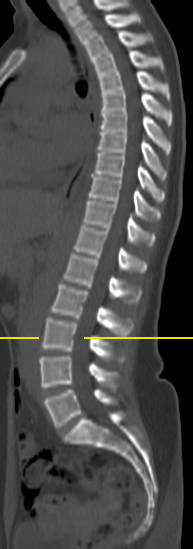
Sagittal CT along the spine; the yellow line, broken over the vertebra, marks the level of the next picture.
The line crosses the L3 vertebral body.
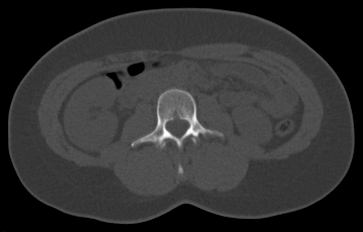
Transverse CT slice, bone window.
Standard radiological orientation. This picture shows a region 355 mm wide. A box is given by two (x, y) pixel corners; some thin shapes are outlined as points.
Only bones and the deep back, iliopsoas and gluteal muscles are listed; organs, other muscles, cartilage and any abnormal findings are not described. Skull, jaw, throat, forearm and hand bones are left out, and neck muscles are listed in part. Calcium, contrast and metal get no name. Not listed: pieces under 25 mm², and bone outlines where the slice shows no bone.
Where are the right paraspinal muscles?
At (117, 146)-(177, 193).
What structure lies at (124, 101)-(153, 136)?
Right psoas muscle.
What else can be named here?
Left paraspinal muscles: (189, 138)-(245, 188)
Left psoas muscle: (198, 95)-(231, 129)
L3: outline (169, 89) (188, 92) (196, 103) (197, 122) (204, 129) (219, 132) (222, 136) (217, 133) (189, 134) (180, 146) (169, 137) (164, 137) (160, 143) (144, 140) (132, 145) (138, 138) (154, 131) (158, 123) (158, 98)